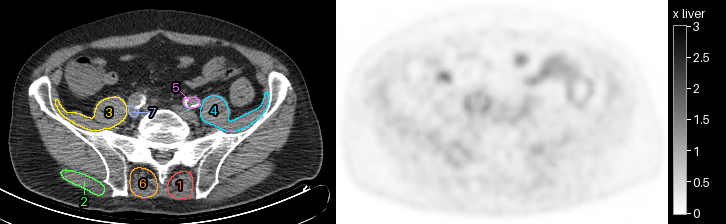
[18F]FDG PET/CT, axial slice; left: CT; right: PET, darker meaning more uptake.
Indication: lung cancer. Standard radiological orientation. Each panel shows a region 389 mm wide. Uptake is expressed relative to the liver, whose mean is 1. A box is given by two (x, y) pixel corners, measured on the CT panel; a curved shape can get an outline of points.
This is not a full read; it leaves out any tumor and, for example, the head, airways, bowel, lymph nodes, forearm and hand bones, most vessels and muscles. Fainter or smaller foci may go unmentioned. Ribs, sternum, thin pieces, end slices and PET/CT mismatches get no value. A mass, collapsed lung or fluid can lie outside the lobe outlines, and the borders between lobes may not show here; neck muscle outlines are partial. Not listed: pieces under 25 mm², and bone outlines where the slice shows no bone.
The slice passes through the pelvis.
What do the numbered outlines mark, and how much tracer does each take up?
1: left deep back muscles, mean uptake 0.4 times the liver's
2: right gluteus maximus, mean uptake 0.3 times the liver's
3: right iliopsoas, mean uptake 0.4 times the liver's
4: left iliopsoas, mean uptake 0.3 times the liver's
5: left iliac artery
6: right deep back muscles, mean uptake 0.3 times the liver's
7: right iliac vein
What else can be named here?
Right iliac artery: (129, 93)-(145, 108)
Left iliac vein: (172, 105)-(196, 121)
Left gluteus maximus: (217, 165)-(269, 196); mean uptake 0.3 times the liver's
Left gluteus medius: outline (288, 97) (293, 100) (293, 114) (281, 145) (244, 169) (225, 174) (223, 167) (227, 160) (278, 114); mean uptake 0.3 times the liver's
Right gluteus medius: outline (32, 105) (92, 151) (102, 164) (101, 172) (94, 174) (75, 168) (54, 157) (40, 137) (31, 114); mean uptake 0.3 times the liver's
Left ilium: outline (272, 72) (282, 75) (288, 82) (284, 98) (267, 118) (227, 154) (218, 169) (217, 182) (205, 196) (197, 198) (196, 183) (201, 160) (212, 149) (220, 132) (227, 135) (243, 132) (264, 114) (270, 101) (269, 76); mean uptake 0.5 times the liver's
Right ilium: outline (42, 77) (48, 79) (52, 105) (62, 117) (84, 131) (107, 132) (113, 149) (124, 160) (126, 195) (113, 195) (113, 189) (105, 182) (107, 171) (99, 154) (64, 124) (43, 111) (29, 93) (31, 84); mean uptake 0.5 times the liver's
Sacrum: outline (108, 132) (130, 138) (143, 135) (156, 144) (171, 145) (182, 140) (191, 142) (218, 134) (213, 146) (194, 164) (187, 165) (181, 160) (169, 166) (161, 181) (157, 169) (150, 162) (132, 161) (119, 148) (113, 146); mean uptake 0.6 times the liver's
Vertebra: (139, 110)-(188, 144); mean uptake 0.5 times the liver's